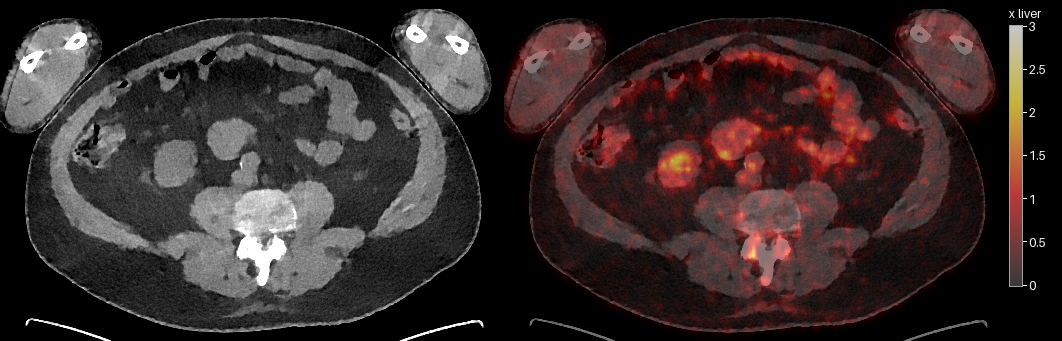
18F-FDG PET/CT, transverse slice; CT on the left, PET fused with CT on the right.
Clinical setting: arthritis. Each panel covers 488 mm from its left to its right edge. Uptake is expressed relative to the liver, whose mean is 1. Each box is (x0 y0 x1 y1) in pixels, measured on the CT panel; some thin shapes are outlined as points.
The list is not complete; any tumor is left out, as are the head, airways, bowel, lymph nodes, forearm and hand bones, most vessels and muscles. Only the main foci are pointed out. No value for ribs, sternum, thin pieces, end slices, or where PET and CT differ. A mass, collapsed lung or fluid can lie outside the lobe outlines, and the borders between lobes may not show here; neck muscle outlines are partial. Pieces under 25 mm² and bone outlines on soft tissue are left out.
The slice passes through the abdomen.
[{"structure": "right kidney", "location": "(155 140 195 185)", "uptake": "about 1.2 x liver"}, {"structure": "aorta", "location": "(242 152 258 174)", "uptake": "about 0.9 x liver"}, {"structure": "IVC", "location": "(232 170 252 185)", "uptake": "about 0.9 x liver"}, {"structure": "left paraspinal muscles", "location": "(272 244 336 294)", "uptake": "about 0.2 x liver"}, {"structure": "right paraspinal muscles", "location": "(186 247 254 295)", "uptake": "about 0.2 x liver"}, {"structure": "left psoas muscle", "location": "(292 182 331 230)", "uptake": "about 0.3 x liver"}, {"structure": "right psoas muscle", "location": "(194 187 234 234)", "uptake": "about 0.2 x liver"}, {"structure": "vertebrae (parts of two levels)", "location": "(237 236 250 257) and (274 239 285 252) and (244 242 280 284)", "uptake": "about 0.5 x liver"}]